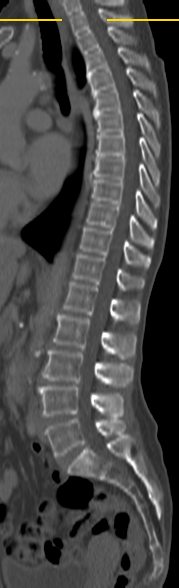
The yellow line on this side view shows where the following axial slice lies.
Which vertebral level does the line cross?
The line runs through the body of T1.
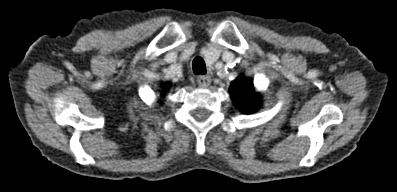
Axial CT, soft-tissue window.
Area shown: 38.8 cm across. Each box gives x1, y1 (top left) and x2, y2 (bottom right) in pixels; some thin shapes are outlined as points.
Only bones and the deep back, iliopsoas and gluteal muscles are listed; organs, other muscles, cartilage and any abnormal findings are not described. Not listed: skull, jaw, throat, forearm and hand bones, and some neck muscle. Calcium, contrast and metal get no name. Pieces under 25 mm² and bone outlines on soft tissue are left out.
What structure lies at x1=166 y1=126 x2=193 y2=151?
Right paraspinal muscles.
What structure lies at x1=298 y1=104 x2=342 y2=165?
Left scapula.
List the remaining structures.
Left rib 2: outline 280,102 281,105 275,114 256,125 239,128 232,121 232,117 267,112
Left paraspinal muscles: x1=206 y1=129 x2=230 y2=152
Right scapula: outline 68,102 76,105 83,115 103,120 101,126 80,136 84,151 93,160 91,163 77,160 70,147 73,129 54,118 54,110
Right clavicle: x1=145 y1=25 x2=184 y2=58
Left rib 1: x1=254 y1=75 x2=267 y2=91 and x1=219 y1=92 x2=226 y2=99
Right rib 1: x1=140 y1=87 x2=155 y2=105 and x1=169 y1=91 x2=183 y2=100
Part of T2: x1=223 y1=123 x2=234 y2=131 and x1=164 y1=121 x2=173 y2=128
T1: x1=175 y1=89 x2=223 y2=152
Right humerus: x1=53 y1=96 x2=67 y2=109
Left clavicle: x1=213 y1=23 x2=249 y2=53